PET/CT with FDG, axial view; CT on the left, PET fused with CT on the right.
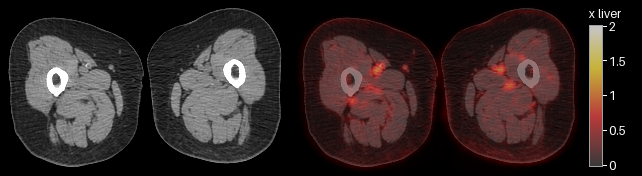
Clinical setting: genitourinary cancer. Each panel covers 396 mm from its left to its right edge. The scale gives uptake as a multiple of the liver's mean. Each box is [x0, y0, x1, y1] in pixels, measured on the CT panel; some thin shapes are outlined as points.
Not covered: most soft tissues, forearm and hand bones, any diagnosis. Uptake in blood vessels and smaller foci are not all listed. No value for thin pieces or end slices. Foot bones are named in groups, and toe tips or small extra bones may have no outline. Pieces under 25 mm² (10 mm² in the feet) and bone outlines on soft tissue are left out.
The slice passes through the thighs.
Outlined structures:
- Left femur: [223, 59, 245, 87]; about 0.2 x liver
- Right femur: [46, 67, 68, 95]; about 0.2 x liver